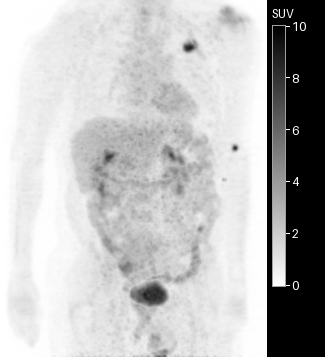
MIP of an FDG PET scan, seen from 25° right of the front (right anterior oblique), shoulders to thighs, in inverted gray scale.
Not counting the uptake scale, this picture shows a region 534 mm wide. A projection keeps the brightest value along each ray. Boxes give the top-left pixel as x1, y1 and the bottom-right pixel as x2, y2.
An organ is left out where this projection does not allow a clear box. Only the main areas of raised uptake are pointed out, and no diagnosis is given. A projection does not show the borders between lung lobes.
[{"structure": "liver", "location": "x1=69 y1=116 x2=181 y2=197", "uptake": "projected value about SUV 2.5"}, {"structure": "left kidney", "location": "x1=155 y1=142 x2=195 y2=204", "uptake": "peak SUV 7.6 in this picture"}, {"structure": "right kidney", "location": "x1=83 y1=146 x2=126 y2=206", "uptake": "peak SUV 7.9 in this picture"}, {"structure": "urinary bladder", "location": "x1=127 y1=280 x2=170 y2=311", "uptake": "peak SUV 9.0 in this picture"}]
A focus of increased uptake lies in the left lung field, in or next to the left upper lobe, at x1=182 y1=40 x2=198 y2=53; peak SUV 8.9 in this picture. A focus of increased uptake lies in the left arm or shoulder, at x1=231 y1=145 x2=238 y2=152; peak SUV 8.1 in this picture. There is a focus of increased uptake in the region below the hip bones, near the midline (peak SUV 6.2 in this picture), at x1=154 y1=349 x2=168 y2=356. Focal uptake at the level of the lower neck or upper chest, 17 cm left of the midline, at x1=220 y1=7 x2=232 y2=16: peak SUV 3.9 in this picture. Focal uptake over the right thyroid lobe, at x1=141 y1=9 x2=147 y2=14: peak SUV 3.5 in this picture. Focal uptake in the left arm or shoulder, at x1=223 y1=17 x2=243 y2=24: peak SUV 3.3 in this picture.
Further increased uptake at x1=117 y1=260 x2=133 y2=273 and x1=103 y1=238 x2=111 y2=246 (highest among them: peak SUV 5.3 in this picture) lies outside the named organs, though on this projection it may overlap them.